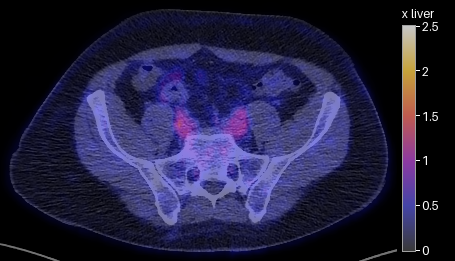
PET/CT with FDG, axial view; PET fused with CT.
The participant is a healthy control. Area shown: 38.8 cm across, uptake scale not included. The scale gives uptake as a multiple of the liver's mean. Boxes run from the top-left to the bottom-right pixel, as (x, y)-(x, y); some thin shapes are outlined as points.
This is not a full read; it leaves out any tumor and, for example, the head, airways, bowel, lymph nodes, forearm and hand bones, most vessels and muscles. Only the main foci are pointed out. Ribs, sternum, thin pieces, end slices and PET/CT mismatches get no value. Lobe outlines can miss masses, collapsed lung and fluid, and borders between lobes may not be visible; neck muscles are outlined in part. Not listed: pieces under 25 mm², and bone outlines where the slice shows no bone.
Pelvis.
[{"structure": "left iliac artery", "location": "(234, 107)-(245, 117)"}, {"structure": "right iliac artery", "location": "(175, 109)-(190, 119)"}, {"structure": "left iliac vein", "location": "(222, 117)-(247, 136)", "uptake": "mean uptake 0.9 times the liver's"}, {"structure": "right iliac vein", "location": "(174, 120)-(190, 134)"}, {"structure": "left deep back muscles", "location": "(218, 197)-(244, 220)", "uptake": "mean uptake 0.3 times the liver's"}, {"structure": "right deep back muscles", "location": "(182, 197)-(208, 220)", "uptake": "mean uptake 0.3 times the liver's"}, {"structure": "left gluteus maximus", "location": "(269, 195)-(299, 214)", "uptake": "mean uptake 0.3 times the liver's"}, {"structure": "right gluteus maximus", "location": "(118, 195)-(153, 219)", "uptake": "mean uptake 0.3 times the liver's"}, {"structure": "left gluteus medius", "location": "outline (340, 114) (347, 118) (347, 143) (338, 165) (298, 190) (278, 193) (278, 184) (292, 164) (328, 137)", "uptake": "mean uptake 0.3 times the liver's"}, {"structure": "right gluteus medius", "location": "outline (77, 117) (85, 124) (95, 143) (121, 166) (145, 181) (150, 196) (129, 193) (101, 179) (81, 162) (74, 140)", "uptake": "mean uptake 0.3 times the liver's"}, {"structure": "right gluteus minimus", "location": "(86, 110)-(105, 149)"}, {"structure": "left iliopsoas", "location": "(245, 92)-(322, 153)", "uptake": "mean uptake 0.3 times the liver's"}, {"structure": "right iliopsoas", "location": "(106, 97)-(173, 157)", "uptake": "mean uptake 0.3 times the liver's"}, {"structure": "left ilium", "location": "outline (326, 92) (338, 95) (338, 113) (321, 139) (282, 170) (270, 191) (265, 213) (261, 219) (252, 222) (246, 206) (252, 184) (262, 176) (272, 158) (290, 154) (309, 139) (322, 111)", "uptake": "mean uptake 0.4 times the liver's"}, {"structure": "right ilium", "location": "outline (98, 89) (104, 92) (113, 136) (135, 157) (153, 163) (156, 173) (173, 189) (179, 201) (176, 222) (163, 220) (155, 205) (155, 195) (137, 167) (112, 153) (101, 139) (86, 99)", "uptake": "mean uptake 0.4 times the liver's"}, {"structure": "sacrum", "location": "(155, 134)-(268, 206)", "uptake": "mean uptake 0.5 times the liver's"}]